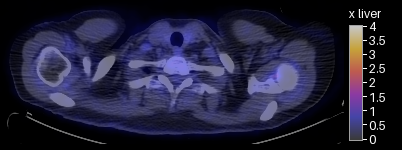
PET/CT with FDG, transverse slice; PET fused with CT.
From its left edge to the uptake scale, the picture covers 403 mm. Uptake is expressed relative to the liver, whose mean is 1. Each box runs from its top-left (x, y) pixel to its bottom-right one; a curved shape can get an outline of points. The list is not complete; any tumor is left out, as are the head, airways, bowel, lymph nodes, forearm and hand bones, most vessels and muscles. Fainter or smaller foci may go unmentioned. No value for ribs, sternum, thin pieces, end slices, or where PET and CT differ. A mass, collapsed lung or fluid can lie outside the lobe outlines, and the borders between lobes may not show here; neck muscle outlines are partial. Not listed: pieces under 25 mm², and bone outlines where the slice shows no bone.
Level of the thoracic inlet.
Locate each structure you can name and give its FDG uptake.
Structures:
- Left thyroid lobe: (177, 28) to (192, 46)
- Right thyroid lobe: (163, 28) to (176, 43)
- Left deep back muscles: (178, 90) to (199, 109); mean uptake 0.4 times the liver's
- Right deep back muscles: (146, 89) to (168, 107); mean uptake 0.4 times the liver's
- Left clavicle: (221, 55) to (234, 72)
- Right clavicle: (87, 57) to (112, 82)
- Left humerus: (273, 62) to (299, 91); mean uptake 0.3 times the liver's
- Right humerus: (37, 46) to (69, 86); mean uptake 0.2 times the liver's
- Left scapula: (248, 75) to (281, 93) and (261, 101) to (277, 119); mean uptake 0.5 times the liver's
- Right scapula: (49, 92) to (72, 105) and (84, 60) to (90, 78)
- Vertebrae (parts of two levels): (164, 57) to (188, 74) and (146, 75) to (168, 88) and (161, 81) to (191, 102) and (193, 84) to (203, 93); mean uptake 0.8 times the liver's
- Right ribs: (129, 61) to (161, 67) and (130, 75) to (156, 87)
- Left ribs: (191, 64) to (225, 75) and (194, 78) to (214, 92)